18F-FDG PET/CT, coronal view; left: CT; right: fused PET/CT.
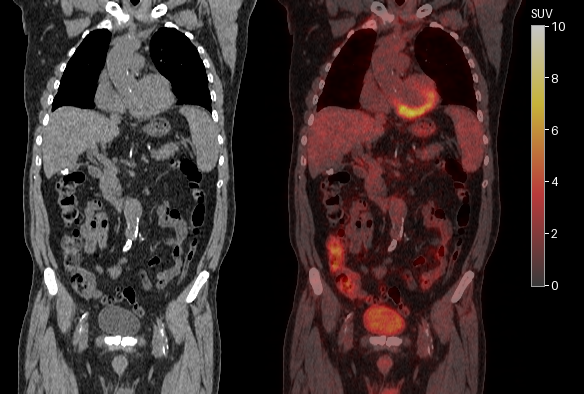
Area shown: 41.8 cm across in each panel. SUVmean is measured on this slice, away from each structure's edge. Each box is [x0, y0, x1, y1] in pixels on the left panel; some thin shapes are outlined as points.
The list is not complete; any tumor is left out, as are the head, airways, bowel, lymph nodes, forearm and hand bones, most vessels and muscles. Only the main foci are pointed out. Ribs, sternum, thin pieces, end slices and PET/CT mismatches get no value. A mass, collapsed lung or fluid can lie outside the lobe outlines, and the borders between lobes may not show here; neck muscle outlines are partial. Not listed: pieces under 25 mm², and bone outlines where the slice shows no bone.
The plane lies in the middle of the trunk.
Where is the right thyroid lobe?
At [127, 4, 133, 14] and [122, 0, 124, 3].
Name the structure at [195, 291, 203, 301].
Left gluteus minimus.
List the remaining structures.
Right upper lobe: [64, 30, 110, 74]; SUVmean 0.6
Right iliopsoas: [56, 287, 74, 331]; SUVmean 0.9
Pulmonary artery: [127, 54, 143, 70]; SUVmean 1.6
Inferior vena cava: [109, 114, 118, 119]
Left pubic bone near the pubic tubercle: [122, 336, 136, 346]
Urinary bladder: [98, 306, 138, 335]; peak SUV 5.0 in this picture
Left clavicle: [151, 4, 166, 18]; SUVmean 0.9
Left thyroid lobe: [134, 0, 148, 20]; SUVmean 1.2
Left iliopsoas: [166, 280, 193, 340]; SUVmean 1.1
Right common iliac artery: [123, 238, 130, 250]
Aorta: [107, 36, 138, 91] and [123, 199, 141, 237]; SUVmean 1.5
Myocardium: outline 146,73 159,73 168,79 173,92 173,102 163,112 149,117 136,117 128,110 127,99 135,111 147,113 157,109 166,97 164,86 159,80 138,82 139,77; SUVmean 3.6
Right pubic bone near the pubic tubercle: [104, 336, 119, 344]
Left ribs: [165, 23, 177, 29] and [185, 32, 192, 38] and [197, 47, 203, 53] and [203, 60, 208, 67] and [207, 73, 211, 82] and [210, 92, 215, 100] and [212, 111, 217, 121] and [218, 137, 221, 143] and [219, 156, 222, 164] and [217, 180, 221, 187]
Portal and splenic vein: outline 93,144 96,144 99,154 105,156 115,165 116,172 112,168 105,166 90,153 90,146 and [150, 150, 155, 157]; SUVmean 1.3
Spleen: [179, 107, 217, 170]; SUVmean 1.9
Left upper lobe: [150, 28, 210, 104]; SUVmean 0.5
Left external iliac or femoral artery: [156, 319, 167, 350]
Left ventricle: [125, 81, 165, 112]; SUVmean 2.5
Left lower lobe: [186, 103, 210, 112]
Left femoral vein: [152, 325, 160, 350]; SUVmean 1.3
Stomach: [142, 118, 170, 136]; SUVmean 2.1
Right clavicle: [106, 2, 127, 23]; SUVmean 0.6
Right ilium: [43, 266, 56, 294]; SUVmean 1.5
Left ilium: outline 203,270 207,272 206,280 198,289 192,301 186,301 186,298 193,290 194,281; SUVmean 1.3
Right femoral vein: [79, 323, 87, 346]; SUVmean 1.2
Liver: [42, 107, 119, 177]; SUVmean 1.9
Right ribs: [97, 21, 110, 29] and [83, 32, 88, 37] and [69, 49, 74, 55] and [61, 64, 64, 70] and [54, 81, 59, 89] and [48, 96, 52, 104] and [43, 114, 47, 125] and [36, 137, 40, 145] and [36, 156, 40, 164]
Right external iliac or femoral artery: outline 84,313 86,313 86,318 82,323 82,327 80,328 80,333 78,334 77,340 74,342 73,340 76,325 78,324 79,319 83,316
Pancreas: [99, 167, 120, 200] and [153, 144, 178, 158]; SUVmean 1.5
Right middle lobe: [52, 73, 98, 110]; SUVmean 0.5
Gallbladder: [68, 163, 80, 168]
Right atrium: [94, 71, 124, 113]; SUVmean 1.5
There is increased uptake outside the named organs at [64, 244, 76, 269] and [78, 280, 84, 288] (brightest of these: peak SUV 5.4 in this picture).